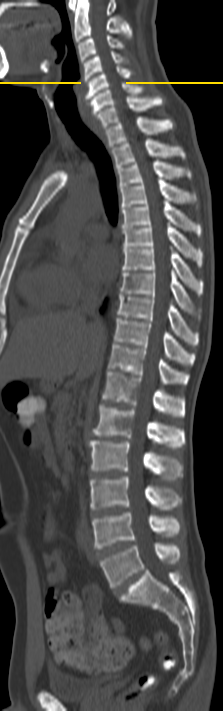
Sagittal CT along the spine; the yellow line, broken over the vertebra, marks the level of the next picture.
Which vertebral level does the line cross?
Level: C5.
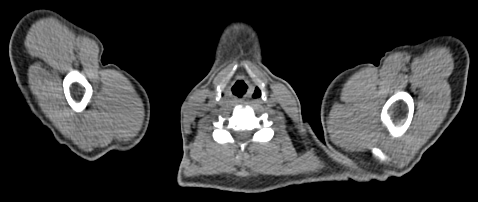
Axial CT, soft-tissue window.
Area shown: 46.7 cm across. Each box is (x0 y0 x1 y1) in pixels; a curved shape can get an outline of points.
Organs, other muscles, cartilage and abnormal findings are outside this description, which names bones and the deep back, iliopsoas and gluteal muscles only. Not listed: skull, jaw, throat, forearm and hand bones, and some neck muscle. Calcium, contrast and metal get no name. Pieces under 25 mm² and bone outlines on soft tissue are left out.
[{"structure": "C5", "location": "(228 106 271 128) and (255 128 272 141) and (215 136 232 142) and (213 116 224 127)"}, {"structure": "part of C6", "location": "(213 129 231 136) and (255 129 267 135)"}, {"structure": "left humerus", "location": "(380 92 413 138)"}, {"structure": "right humerus", "location": "(64 71 91 112)"}, {"structure": "left scapula", "location": "(372 148 388 161)"}, {"structure": "left paraspinal muscles (part)", "location": "(252 148 271 167)"}, {"structure": "right paraspinal muscles (part)", "location": "(216 156 229 165)"}]